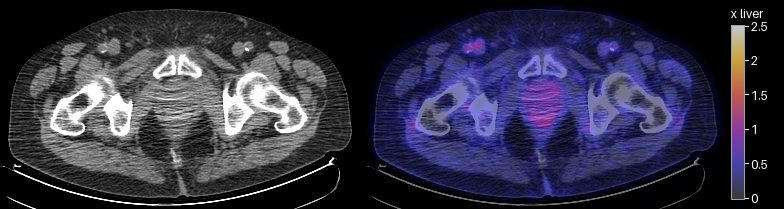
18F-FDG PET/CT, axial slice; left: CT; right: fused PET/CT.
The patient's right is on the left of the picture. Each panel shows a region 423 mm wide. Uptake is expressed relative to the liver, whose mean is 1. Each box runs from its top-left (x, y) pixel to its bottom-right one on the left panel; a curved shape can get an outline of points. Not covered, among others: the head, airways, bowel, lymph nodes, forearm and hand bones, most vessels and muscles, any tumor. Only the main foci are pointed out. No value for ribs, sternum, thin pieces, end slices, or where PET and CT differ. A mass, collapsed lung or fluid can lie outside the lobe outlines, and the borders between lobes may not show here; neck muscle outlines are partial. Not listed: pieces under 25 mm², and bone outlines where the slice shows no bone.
The slice passes through the pelvis.
Left femoral artery: (244, 42) to (253, 51). Right femoral artery at (98, 44) to (107, 52). Left femoral vein at (232, 43) to (243, 56). Right femoral vein at (108, 40) to (119, 54). The left gluteus maximus is at (197, 135) to (304, 181), mean uptake 0.3 times the liver's. Right gluteus maximus (47, 138) to (161, 183): mean uptake 0.3 times the liver's. Left iliopsoas (251, 53) to (282, 85): mean uptake 0.4 times the liver's. The right iliopsoas is at (77, 55) to (101, 78), mean uptake 0.3 times the liver's. Left acetabulum and ischium (223, 87) to (253, 135): mean uptake 0.3 times the liver's. Left pubic bone, (178, 54) to (200, 77), mean uptake 0.5 times the liver's. The right ischium is at (105, 99) to (131, 135), mean uptake 0.5 times the liver's. The right pubic bone is at (153, 55) to (175, 78), mean uptake 0.5 times the liver's. Coccyx or lowest sacrum at (174, 159) to (179, 163). Left femur, (235, 71) to (306, 132), mean uptake 0.2 times the liver's. Right femur, (51, 75) to (114, 135), mean uptake 0.2 times the liver's.